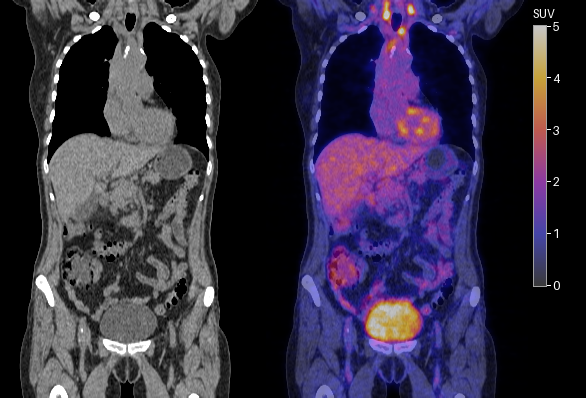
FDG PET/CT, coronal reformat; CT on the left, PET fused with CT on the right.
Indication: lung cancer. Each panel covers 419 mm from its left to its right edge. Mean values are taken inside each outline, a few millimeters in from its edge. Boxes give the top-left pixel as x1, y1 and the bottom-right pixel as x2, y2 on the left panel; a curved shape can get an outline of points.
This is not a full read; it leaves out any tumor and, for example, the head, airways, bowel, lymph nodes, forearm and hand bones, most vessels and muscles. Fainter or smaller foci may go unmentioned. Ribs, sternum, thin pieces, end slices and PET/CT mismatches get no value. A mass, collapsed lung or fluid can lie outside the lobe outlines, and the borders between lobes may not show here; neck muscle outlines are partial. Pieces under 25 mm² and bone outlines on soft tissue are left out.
The plane lies in the middle of the trunk.
Bladder, x1=100 y1=304 x2=156 y2=343, peak above the display maximum of SUV 5. Gallbladder x1=76 y1=193 x2=97 y2=217: mean SUV 1.8. Liver x1=49 y1=135 x2=160 y2=221: mean SUV 2.4. Lower lobe of the left lung x1=173 y1=96 x2=207 y2=159: mean SUV 0.3. Lower lobe of the right lung, x1=48 y1=99 x2=109 y2=160, mean SUV 0.3. Middle lobe of the right lung, x1=56 y1=75 x2=106 y2=110, mean SUV 0.3. Upper lobe of the left lung, x1=143 y1=24 x2=204 y2=108, mean SUV 0.3. The upper lobe of the right lung is at x1=60 y1=28 x2=115 y2=83, mean SUV 0.4. The pancreas is at x1=110 y1=180 x2=135 y2=211 and x1=144 y1=171 x2=160 y2=183, mean SUV 1.9. Stomach with its contents, x1=154 y1=145 x2=191 y2=179, mean SUV 1.0. Heart muscle outline 144,107 164,107 172,113 175,118 175,132 170,142 167,144 147,144 135,136 132,118 141,132 149,139 162,141 168,136 170,129 168,116 163,112 150,112: mean SUV 2.3. The right atrium is at x1=102 y1=96 x2=130 y2=136, mean SUV 1.6. The left ventricle is at x1=132 y1=107 x2=169 y2=140, mean SUV 2.5. Right ventricle at x1=126 y1=122 x2=137 y2=140. The aorta is at x1=116 y1=51 x2=145 y2=112, mean SUV 1.7. The left external iliac or femoral artery is at x1=168 y1=321 x2=175 y2=344. Right external iliac or femoral artery at x1=77 y1=317 x2=85 y2=346. Right external iliac or femoral vein at x1=84 y1=327 x2=90 y2=343. The portal or splenic vein is at x1=99 y1=173 x2=108 y2=177 and x1=141 y1=176 x2=145 y2=181. The pulmonary artery is at x1=133 y1=73 x2=151 y2=97, mean SUV 1.8. Right gluteus minimus at x1=41 y1=297 x2=45 y2=305. Left iliopsoas muscle, x1=182 y1=297 x2=201 y2=344, mean SUV 0.7. Right iliopsoas muscle x1=54 y1=298 x2=76 y2=346: mean SUV 0.7. Left pubis, x1=128 y1=340 x2=149 y2=354, mean SUV 1.4. The left iliac bone is at x1=204 y1=287 x2=212 y2=305, mean SUV 0.9. Right iliac bone, x1=35 y1=274 x2=53 y2=305, mean SUV 0.8. Right pubis x1=103 y1=340 x2=125 y2=354: mean SUV 1.3. Left clavicle: x1=166 y1=15 x2=174 y2=23. The right clavicle is at x1=90 y1=11 x2=98 y2=20. The left femur is at x1=188 y1=392 x2=198 y2=397. Right femur, x1=49 y1=385 x2=67 y2=397, mean SUV 0.7. Right ribs at x1=91 y1=26 x2=100 y2=33 and x1=74 y1=36 x2=79 y2=42 and x1=63 y1=47 x2=68 y2=53 and x1=57 y1=60 x2=61 y2=67 and x1=54 y1=75 x2=57 y2=83 and x1=52 y1=92 x2=55 y2=100 and x1=49 y1=111 x2=54 y2=121 and x1=46 y1=133 x2=50 y2=144 and x1=44 y1=160 x2=47 y2=172 and x1=50 y1=193 x2=52 y2=198. The left ribs are at x1=162 y1=26 x2=169 y2=31 and x1=180 y1=36 x2=186 y2=42 and x1=192 y1=47 x2=196 y2=53 and x1=199 y1=60 x2=204 y2=67 and x1=202 y1=75 x2=207 y2=83 and x1=206 y1=94 x2=209 y2=104 and x1=205 y1=115 x2=209 y2=127 and x1=206 y1=137 x2=210 y2=147 and x1=207 y1=161 x2=210 y2=174 and x1=199 y1=195 x2=201 y2=200.
Focal uptake in the lower neck or upper chest, right of the midline, at x1=116 y1=0 x2=123 y2=20: peak above the display maximum of SUV 5. Focal uptake in the chest, near the midline, at x1=132 y1=26 x2=139 y2=37: peak above the display maximum of SUV 5. There is a focus of increased uptake in the lower neck, left of the midline (peak above the display maximum of SUV 5), at x1=141 y1=4 x2=148 y2=14. Focal uptake in the chest, near the midline, at x1=121 y1=39 x2=128 y2=48: SUV up to 3.6 here.